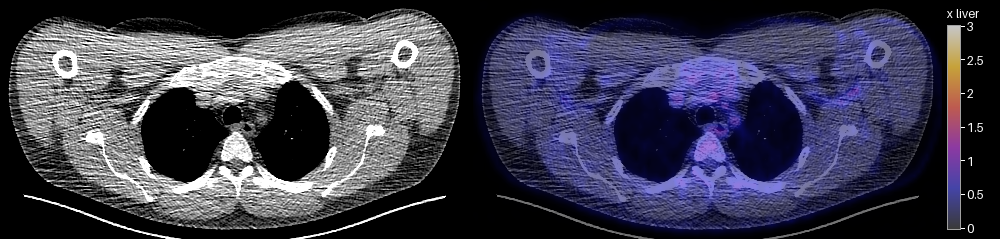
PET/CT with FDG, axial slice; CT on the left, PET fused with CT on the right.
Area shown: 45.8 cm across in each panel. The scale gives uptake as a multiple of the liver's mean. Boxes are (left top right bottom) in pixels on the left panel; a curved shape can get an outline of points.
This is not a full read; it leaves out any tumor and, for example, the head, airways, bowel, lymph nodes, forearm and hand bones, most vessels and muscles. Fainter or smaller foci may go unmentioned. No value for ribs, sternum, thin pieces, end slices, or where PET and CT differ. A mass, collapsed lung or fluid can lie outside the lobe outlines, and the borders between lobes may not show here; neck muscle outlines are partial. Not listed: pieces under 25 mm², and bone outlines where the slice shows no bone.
Chest.
[{"structure": "left lower lobe", "location": "(277 174 290 177)"}, {"structure": "left upper lobe", "location": "(255 88 326 176)", "uptake": "mean uptake 0.2 times the liver's"}, {"structure": "right upper lobe", "location": "(143 92 225 179)", "uptake": "mean uptake 0.2 times the liver's"}, {"structure": "left deep back muscles", "location": "(242 181 269 205)", "uptake": "mean uptake 0.5 times the liver's"}, {"structure": "right deep back muscles", "location": "(203 180 233 205)", "uptake": "mean uptake 0.4 times the liver's"}, {"structure": "left humerus", "location": "(391 40 417 68)", "uptake": "mean uptake 0.3 times the liver's"}, {"structure": "right humerus", "location": "(52 49 77 78)", "uptake": "mean uptake 0.3 times the liver's"}, {"structure": "left scapula", "location": "outline 370,124 372,124 373,125 380,125 383,129 383,133 379,136 372,136 368,140 367,144 365,147 365,149 364,150 364,157 363,158 363,160 361,164 354,171 354,172 352,174 348,176 347,177 348,178 344,179 342,181 338,181 337,182 338,184 337,184 326,195 322,195 322,192 327,187 327,186 328,186 331,183 333,183 336,181 340,181 342,179 346,178 347,176 358,165 364,152 364,149 365,148 365,143 366,142 366,132 367,131 367,127"}, {"structure": "right scapula", "location": "outline 91,131 99,131 102,134 104,152 111,166 117,172 127,176 141,186 152,198 151,200 148,200 145,197 136,184 119,177 112,171 103,154 102,147 98,143 91,143 86,140 87,133"}, {"structure": "sternum", "location": "(200 56 265 79)"}, {"structure": "vertebrae (parts of two levels)", "location": "(220 133 252 162) and (220 166 229 172) and (242 166 252 174) and (227 173 249 194) and (253 176 266 186) and (208 178 216 185)", "uptake": "mean uptake 0.8 times the liver's"}, {"structure": "right ribs", "location": "(170 67 187 85) and (134 99 149 122) and (139 156 153 177) and (173 169 213 193)"}, {"structure": "left ribs", "location": "(277 66 290 82) and (313 87 330 109) and (327 147 335 166) and outline 258,167 283,181 312,183 312,185 310,188 296,192 271,186 261,175"}]